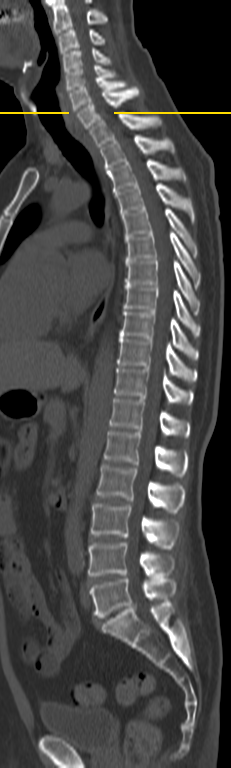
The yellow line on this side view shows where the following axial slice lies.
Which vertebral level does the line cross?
The line crosses the C7 vertebral body.
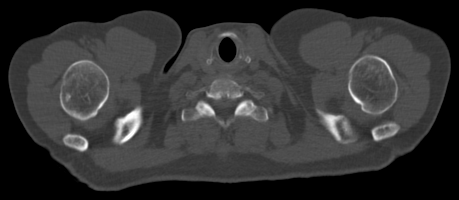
Transverse CT slice, bone window.
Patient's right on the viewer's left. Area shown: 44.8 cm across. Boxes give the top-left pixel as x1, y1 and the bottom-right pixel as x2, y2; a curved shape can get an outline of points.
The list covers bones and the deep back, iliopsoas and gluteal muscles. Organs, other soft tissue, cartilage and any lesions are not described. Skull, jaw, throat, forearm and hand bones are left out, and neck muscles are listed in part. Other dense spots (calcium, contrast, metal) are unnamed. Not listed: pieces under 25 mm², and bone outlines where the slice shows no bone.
C7 vertebra: x1=186 y1=79 x2=263 y2=98 and x1=235 y1=105 x2=245 y2=113. Part of T1: x1=181 y1=102 x2=214 y2=121 and x1=240 y1=101 x2=268 y2=121. Left clavicle at x1=316 y1=108 x2=354 y2=142. The right clavicle is at x1=112 y1=106 x2=142 y2=143. Left humerus: x1=347 y1=54 x2=397 y2=115. Right humerus at x1=60 y1=60 x2=109 y2=120. The left scapula is at x1=372 y1=122 x2=398 y2=141. Right scapula: x1=63 y1=133 x2=87 y2=151. The left deep back muscles (part) are at x1=232 y1=119 x2=263 y2=150. Right deep back muscles (part): x1=187 y1=119 x2=217 y2=149.